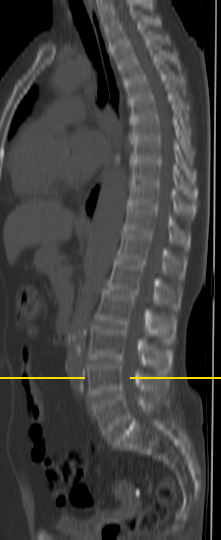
The yellow line on this side view shows where the following axial slice lies.
The line runs through the body of L4.
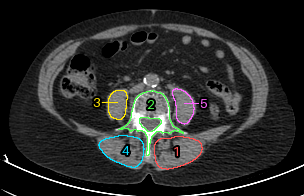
CT, axial slice, soft-tissue window.
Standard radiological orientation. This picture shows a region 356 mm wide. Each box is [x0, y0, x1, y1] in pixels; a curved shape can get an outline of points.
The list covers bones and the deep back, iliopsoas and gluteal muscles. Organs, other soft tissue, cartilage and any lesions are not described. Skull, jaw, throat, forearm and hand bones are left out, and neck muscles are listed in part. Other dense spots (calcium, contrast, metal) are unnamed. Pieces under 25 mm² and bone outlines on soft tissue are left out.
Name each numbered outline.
1: left deep back muscles
2: L4 vertebra
3: right psoas
4: right deep back muscles
5: left psoas